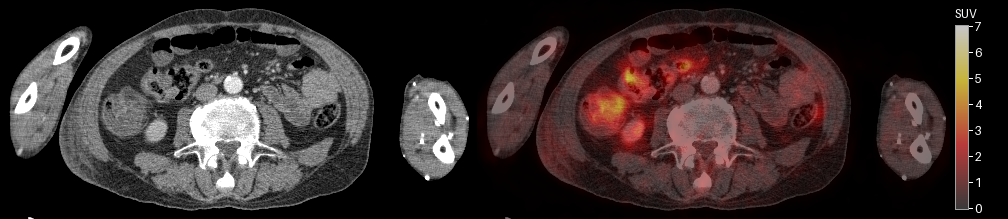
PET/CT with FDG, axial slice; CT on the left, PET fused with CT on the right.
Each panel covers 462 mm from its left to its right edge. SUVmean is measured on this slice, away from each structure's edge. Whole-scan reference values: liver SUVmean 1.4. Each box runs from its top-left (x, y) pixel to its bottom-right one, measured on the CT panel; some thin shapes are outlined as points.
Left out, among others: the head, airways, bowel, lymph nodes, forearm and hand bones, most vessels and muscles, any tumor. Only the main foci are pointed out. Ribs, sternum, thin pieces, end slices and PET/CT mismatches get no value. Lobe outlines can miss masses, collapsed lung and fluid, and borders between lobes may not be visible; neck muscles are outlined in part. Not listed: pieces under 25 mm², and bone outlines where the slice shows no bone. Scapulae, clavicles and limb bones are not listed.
Abdominal level.
Outlined structures:
- Right kidney: (145, 118) to (168, 142); mean SUV 2.5, above the liver
- Aorta: (224, 75) to (241, 92); mean SUV 0.9, below the liver
- IVC: (195, 83) to (217, 100); mean SUV 0.8, below the liver
- Left paraspinal muscles: (236, 160) to (298, 197); mean SUV 0.6
- Right paraspinal muscles: (156, 161) to (217, 199); mean SUV 0.5
- Left psoas muscle: (259, 104) to (286, 145); mean SUV 0.7
- Right psoas muscle: (175, 109) to (189, 143); mean SUV 0.7
- Vertebrae (parts of two levels): (175, 98) to (283, 168) and (209, 155) to (215, 166) and (239, 157) to (246, 163) and (218, 172) to (234, 186); mean SUV 0.8
There is increased uptake outside the named organs at (149, 72) to (157, 82) (SUV up to 5.1 here). Uptake is also increased at (138, 99) to (145, 110) (SUV up to 4.5 here).